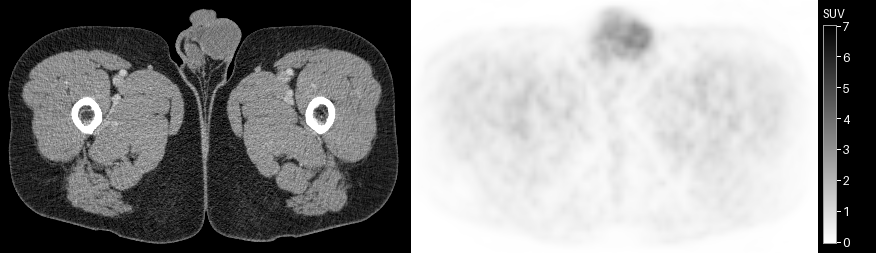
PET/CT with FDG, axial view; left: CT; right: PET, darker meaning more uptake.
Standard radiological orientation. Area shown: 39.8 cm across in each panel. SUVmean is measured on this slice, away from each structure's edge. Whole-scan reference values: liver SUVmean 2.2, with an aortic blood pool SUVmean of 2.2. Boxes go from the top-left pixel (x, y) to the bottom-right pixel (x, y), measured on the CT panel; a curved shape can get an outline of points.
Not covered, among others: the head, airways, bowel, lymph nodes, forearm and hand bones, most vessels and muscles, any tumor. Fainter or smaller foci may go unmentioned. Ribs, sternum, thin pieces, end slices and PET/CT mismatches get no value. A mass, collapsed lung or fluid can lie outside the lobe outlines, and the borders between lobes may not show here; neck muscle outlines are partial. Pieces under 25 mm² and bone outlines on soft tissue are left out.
Level of the upper thighs, below the pelvic bones.
[{"structure": "left gluteus maximus", "location": "(296, 170) to (343, 212)"}, {"structure": "right gluteus maximus", "location": "(69, 168) to (123, 212)"}, {"structure": "left femur", "location": "(305, 96) to (334, 133)"}, {"structure": "right femur", "location": "(71, 97) to (101, 133)"}]